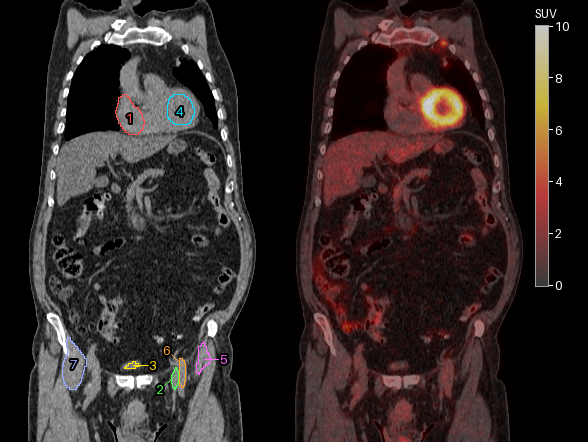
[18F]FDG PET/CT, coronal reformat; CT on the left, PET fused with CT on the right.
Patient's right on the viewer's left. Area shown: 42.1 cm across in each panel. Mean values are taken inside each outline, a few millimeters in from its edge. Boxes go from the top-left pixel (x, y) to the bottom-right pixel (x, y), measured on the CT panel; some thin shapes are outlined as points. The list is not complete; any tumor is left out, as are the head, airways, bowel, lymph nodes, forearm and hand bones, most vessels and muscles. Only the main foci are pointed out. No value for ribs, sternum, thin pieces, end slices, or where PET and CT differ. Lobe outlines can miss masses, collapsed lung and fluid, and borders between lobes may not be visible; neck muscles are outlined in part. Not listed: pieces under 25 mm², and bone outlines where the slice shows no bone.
The plane lies in the middle of the trunk.
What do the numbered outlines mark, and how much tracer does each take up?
1: right atrium, mean SUV 1.3, below the liver
2: left external iliac or femoral vein
3: bladder
4: left ventricle, mean SUV 5.9, well above the liver
5: left iliopsoas muscle
6: left external iliac or femoral artery, mean SUV 1.3, below the liver
7: right iliopsoas muscle, mean SUV 0.9
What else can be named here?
Gallbladder: (95, 176) to (106, 186); mean SUV 0.6, well below the liver
Liver: (57, 133) to (173, 205); mean SUV 1.9
Middle lobe of the right lung: (65, 92) to (117, 138); mean SUV 0.3, well below the liver
Upper lobe of the left lung: outline (179, 58) (192, 62) (199, 69) (206, 87) (213, 97) (216, 126) (207, 117) (200, 99) (187, 85) (184, 85) (174, 76) (173, 69) (179, 66); mean SUV 0.5, well below the liver
Upper lobe of the right lung: (69, 45) to (129, 93); mean SUV 0.3, well below the liver
Pancreas: outline (145, 169) (163, 169) (164, 171) (162, 175) (156, 175) (152, 179) (146, 177) (135, 187) (129, 214) (133, 212) (138, 215) (141, 224) (138, 227) (134, 227) (126, 209) (126, 189); mean SUV 1.6, below the liver
Stomach with its contents: (167, 139) to (186, 153); mean SUV 1.7, similar to the liver
Heart muscle: (153, 86) to (199, 130); mean SUV 7.7, well above the liver
Right ventricle: (141, 81) to (166, 134); mean SUV 1.7, similar to the liver
Aorta: (120, 58) to (144, 102); mean SUV 1.6, below the liver
Right external iliac or femoral artery: (87, 345) to (95, 368)
Right femoral artery: (85, 384) to (89, 390)
Right external iliac or femoral vein: (92, 358) to (100, 390); mean SUV 1.1, below the liver
Portal or splenic vein: (110, 154) to (115, 158) and (136, 185) to (140, 188)
Pulmonary artery: (143, 73) to (159, 83); mean SUV 1.3, below the liver
Right gluteus minimus: (51, 331) to (55, 349)
Left pubic bone near the pubic tubercle: (136, 375) to (152, 385)
Left iliac bone: (207, 320) to (216, 336)
Right iliac bone: outline (48, 313) (54, 313) (58, 317) (64, 335) (66, 353) (57, 338) (57, 331) (47, 317); mean SUV 1.6
Right pubic bone near the pubic tubercle: (116, 375) to (133, 387); mean SUV 1.7
Right clavicle: (112, 19) to (124, 31)
Sternum: (121, 26) to (162, 44)
Right ribs: (92, 41) to (98, 48) and (77, 56) to (81, 63) and (67, 71) to (72, 80) and (63, 88) to (68, 96) and (61, 109) to (65, 115) and (57, 124) to (63, 132) and (54, 144) to (58, 153) and (51, 170) to (54, 177) and (48, 197) to (53, 205)
Left ribs: (181, 45) to (187, 53) and (198, 60) to (201, 68) and (206, 73) to (211, 81) and (212, 90) to (217, 100) and (218, 109) to (222, 119) and (221, 129) to (225, 139) and (228, 155) to (230, 166) and (226, 182) to (232, 190)
There is a focus of increased uptake in the chest, left of the midline (SUV up to 5.6 here), at (172, 39) to (179, 48).
There is increased uptake outside the named organs at (77, 324) to (81, 329) (SUV up to 4.8 here).